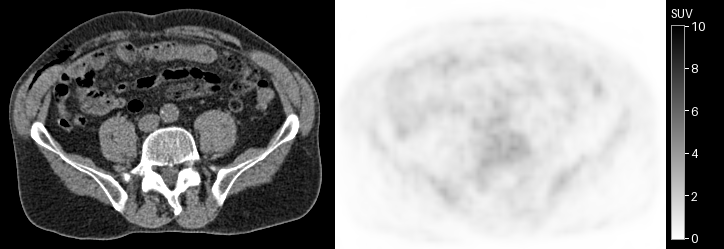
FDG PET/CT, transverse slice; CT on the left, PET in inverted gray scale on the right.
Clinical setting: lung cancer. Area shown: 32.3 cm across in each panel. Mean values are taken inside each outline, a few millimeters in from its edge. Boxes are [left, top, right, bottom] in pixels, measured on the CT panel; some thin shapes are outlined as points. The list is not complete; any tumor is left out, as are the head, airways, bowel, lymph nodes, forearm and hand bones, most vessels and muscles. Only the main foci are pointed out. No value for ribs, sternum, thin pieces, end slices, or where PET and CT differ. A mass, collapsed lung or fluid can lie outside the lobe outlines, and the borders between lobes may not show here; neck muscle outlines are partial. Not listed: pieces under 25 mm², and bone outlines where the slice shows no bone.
Lower abdomen, at the iliac crests.
[{"structure": "aorta", "location": "[160, 103, 178, 122]", "uptake": "mean SUV 2.1"}, {"structure": "IVC", "location": "[139, 113, 158, 131]", "uptake": "mean SUV 1.9"}, {"structure": "left paraspinal muscles", "location": "[184, 189, 215, 225]", "uptake": "mean SUV 1.0"}, {"structure": "right paraspinal muscles", "location": "[128, 190, 169, 225]", "uptake": "mean SUV 0.7"}, {"structure": "left gluteus medius", "location": "outline 282,144 289,144 289,155 272,179 235,194 231,192 239,176 266,160", "uptake": "mean SUV 0.7"}, {"structure": "right gluteus medius", "location": "outline 40,150 47,150 77,172 89,176 103,190 106,202 97,202 87,194 71,189 43,160", "uptake": "mean SUV 0.9"}, {"structure": "left psoas muscle", "location": "[196, 112, 233, 152]", "uptake": "mean SUV 0.9"}, {"structure": "right psoas muscle", "location": "[100, 118, 136, 160]", "uptake": "mean SUV 0.9"}, {"structure": "right iliacus muscle", "location": "[73, 156, 95, 166]"}, {"structure": "left iliac bone", "location": "outline 291,113 298,118 298,128 292,139 237,175 219,205 211,191 219,170 238,166 264,152 279,135", "uptake": "mean SUV 1.6"}, {"structure": "right iliac bone", "location": "outline 36,121 42,124 65,155 112,176 126,192 123,211 114,208 107,193 89,174 74,168 31,137 31,126", "uptake": "mean SUV 1.6"}, {"structure": "sacrum", "location": "[124, 173, 129, 180]"}, {"structure": "vertebra", "location": "[133, 127, 198, 214]", "uptake": "mean SUV 2.6"}]